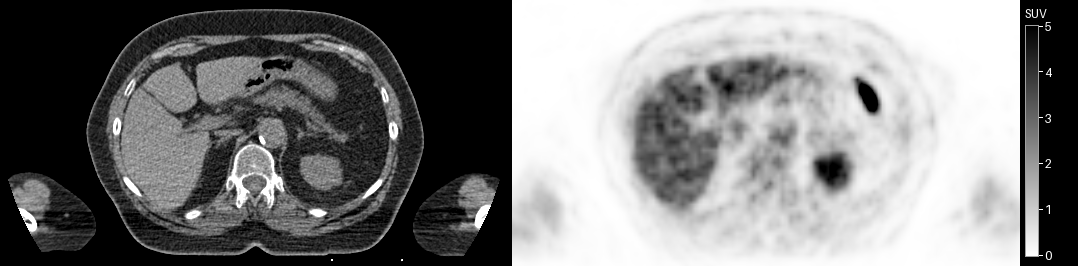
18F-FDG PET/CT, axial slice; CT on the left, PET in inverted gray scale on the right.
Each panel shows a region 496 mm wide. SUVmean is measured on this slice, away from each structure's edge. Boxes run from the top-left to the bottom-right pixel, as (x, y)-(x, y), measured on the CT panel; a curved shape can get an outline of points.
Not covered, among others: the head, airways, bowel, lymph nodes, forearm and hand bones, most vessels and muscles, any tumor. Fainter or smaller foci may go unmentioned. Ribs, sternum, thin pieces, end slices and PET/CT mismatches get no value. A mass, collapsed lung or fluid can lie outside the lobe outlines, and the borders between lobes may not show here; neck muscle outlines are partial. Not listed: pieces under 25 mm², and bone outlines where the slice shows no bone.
The slice passes through the abdomen.
Left adrenal gland at (296, 128)-(315, 139). Right adrenal gland at (216, 137)-(229, 147). The left kidney is at (299, 154)-(342, 190), SUVmean about 4.3. Liver (121, 63)-(209, 208) and (196, 55)-(261, 104): SUVmean about 3.2. Pancreas, outline (282, 85) (308, 97) (333, 129) (346, 134) (345, 141) (338, 141) (329, 131) (322, 130) (308, 116) (288, 105) (278, 108) (253, 101) (256, 95), SUVmean about 1.6. Stomach, (235, 55)-(335, 99), SUVmean about 2.4. The aorta is at (258, 118)-(286, 147), SUVmean about 2.4. Inferior vena cava at (216, 129)-(240, 136). Portal and splenic vein: (192, 115)-(228, 128) and (304, 120)-(321, 131). The left deep back muscles are at (262, 199)-(309, 231), SUVmean about 1.0. Right deep back muscles, (196, 200)-(248, 231), SUVmean about 0.8. Left humerus at (475, 206)-(487, 225). Right humerus at (23, 211)-(36, 231). Vertebra, (233, 145)-(275, 207), SUVmean about 2.0. Right ribs at (125, 80)-(134, 94) and (113, 117)-(120, 133) and (124, 177)-(140, 194) and (227, 178)-(232, 188) and (184, 211)-(198, 218). Left ribs: (381, 88)-(388, 101) and (390, 122)-(397, 137) and (275, 177)-(283, 190) and (364, 178)-(382, 196) and (310, 209)-(326, 216).
On PET there is increased uptake at (307, 161)-(329, 180), in or next to the left kidney (peak over SUV 5, where the scale ends).
There is increased uptake outside the named organs at (350, 83)-(365, 111) (peak over SUV 5, where the scale ends).